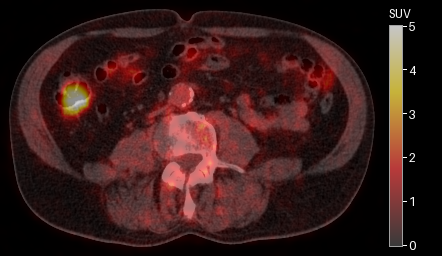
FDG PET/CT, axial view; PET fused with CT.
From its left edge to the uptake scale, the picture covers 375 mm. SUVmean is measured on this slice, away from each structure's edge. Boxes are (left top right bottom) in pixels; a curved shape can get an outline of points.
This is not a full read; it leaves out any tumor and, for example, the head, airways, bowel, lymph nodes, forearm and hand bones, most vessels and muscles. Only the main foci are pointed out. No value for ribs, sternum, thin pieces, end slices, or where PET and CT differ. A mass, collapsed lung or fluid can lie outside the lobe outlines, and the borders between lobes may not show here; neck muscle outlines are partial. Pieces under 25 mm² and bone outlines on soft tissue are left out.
Abdominal level.
Anatomy and uptake:
- Aorta: (169 82 194 105); SUVmean 1.5
- Left deep back muscles: (197 176 263 228); SUVmean 0.7
- Right deep back muscles: (110 182 180 231); SUVmean 0.7
- Left psoas: (213 113 254 163); SUVmean 0.8
- Right psoas: (113 130 151 168); SUVmean 0.8
- Vertebrae (parts of two levels): (169 113 242 181) and (161 162 179 181) and (169 170 183 188) and (189 170 203 185) and (184 190 194 217); SUVmean 1.5
There is also increased uptake at (65 89 86 110) (peak above SUV 5, the top of the scale), outside the named organs.